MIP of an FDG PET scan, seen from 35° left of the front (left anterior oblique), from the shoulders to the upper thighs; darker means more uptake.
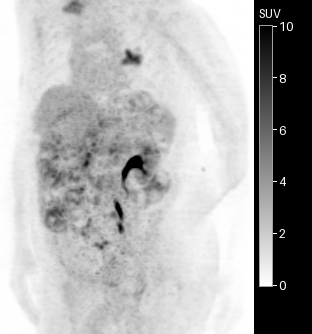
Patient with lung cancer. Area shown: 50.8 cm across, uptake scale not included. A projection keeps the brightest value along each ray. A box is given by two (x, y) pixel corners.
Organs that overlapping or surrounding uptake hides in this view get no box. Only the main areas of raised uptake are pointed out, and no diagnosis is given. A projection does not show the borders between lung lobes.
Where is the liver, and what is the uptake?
At (30, 84)-(107, 169); around SUV 3.4 as projected.
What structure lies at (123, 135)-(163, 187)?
Left kidney, peak above the display maximum of SUV 10.
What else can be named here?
Right kidney: (71, 120)-(104, 181); SUV up to 9.4 here
A focus of increased uptake lies in the left lung field, in or next to the lower lobe of the left lung, at (119, 48)-(142, 66); SUV up to 8.6 here. A focus of increased uptake lies in the lower neck, near the midline, at (62, 0)-(85, 15); SUV up to 6.5 here. A focus of increased uptake lies in the lower chest or upper abdomen, left of the midline, at (95, 113)-(121, 133); SUV up to 6.4 here. A focus of increased uptake lies in the chest, left of the midline, at (128, 99)-(136, 108); SUV up to 4.7 here. There is a focus of increased uptake in the lower chest or upper abdomen, left of the midline (SUV up to 4.6 here), at (147, 105)-(155, 114).
Further increased uptake at (43, 183)-(86, 228), (89, 138)-(131, 156), (80, 168)-(115, 192), (49, 169)-(74, 189) and (143, 174)-(167, 196) (brightest of these: SUV up to 7.6 here) lies outside the named organs, though on this projection it may overlap them. There is also increased uptake at (112, 196)-(125, 234) on this projection (peak above the display maximum of SUV 10).